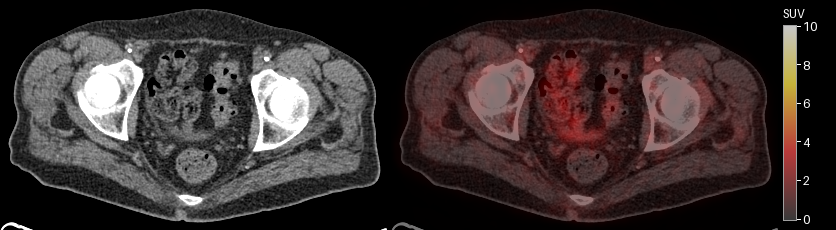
18F-FDG PET/CT, axial view; CT on the left, PET fused with CT on the right.
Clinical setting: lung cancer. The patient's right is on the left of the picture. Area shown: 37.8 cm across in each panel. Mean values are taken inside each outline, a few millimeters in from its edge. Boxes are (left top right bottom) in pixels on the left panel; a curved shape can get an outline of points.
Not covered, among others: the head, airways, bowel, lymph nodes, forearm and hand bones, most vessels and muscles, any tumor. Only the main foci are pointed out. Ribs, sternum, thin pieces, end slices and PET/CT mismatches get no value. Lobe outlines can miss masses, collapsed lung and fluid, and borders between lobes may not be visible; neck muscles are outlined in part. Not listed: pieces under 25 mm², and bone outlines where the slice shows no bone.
Pelvis.
The left external iliac or femoral artery is at (262 51 272 61). The right external iliac or femoral artery is at (125 43 133 51). Left external iliac or femoral vein: (253 57 264 70). Right external iliac or femoral vein at (133 51 141 61). Left gluteus maximus (221 149 357 199): SUVmean about 0.6. Right gluteus maximus outline 37,136 95,145 158,183 163,189 163,198 158,201 148,198 83,165 40,158 33,150 33,140: SUVmean about 0.6. Left gluteus medius at (324 117 349 148). The right gluteus medius is at (24 76 63 133), SUVmean about 0.9. Left gluteus minimus, outline 327,88 332,89 335,97 332,116 320,133 308,136 308,131 321,115 327,102, SUVmean about 0.7. Right gluteus minimus (57 79 87 127): SUVmean about 0.8. Left iliopsoas, (271 49 312 73), SUVmean about 0.8. Right iliopsoas (79 36 124 61): SUVmean about 0.9. Left hip bone around the acetabulum, (251 69 307 150), SUVmean about 0.9. Right ilium and acetabulum, (82 59 143 139), SUVmean about 0.9. The coccyx or lowest sacrum is at (179 194 201 204). Left femur (268 85 310 122): SUVmean about 0.7. The right femur is at (85 74 120 107), SUVmean about 0.7.